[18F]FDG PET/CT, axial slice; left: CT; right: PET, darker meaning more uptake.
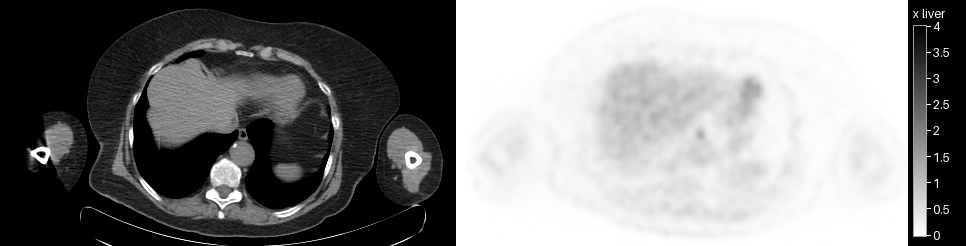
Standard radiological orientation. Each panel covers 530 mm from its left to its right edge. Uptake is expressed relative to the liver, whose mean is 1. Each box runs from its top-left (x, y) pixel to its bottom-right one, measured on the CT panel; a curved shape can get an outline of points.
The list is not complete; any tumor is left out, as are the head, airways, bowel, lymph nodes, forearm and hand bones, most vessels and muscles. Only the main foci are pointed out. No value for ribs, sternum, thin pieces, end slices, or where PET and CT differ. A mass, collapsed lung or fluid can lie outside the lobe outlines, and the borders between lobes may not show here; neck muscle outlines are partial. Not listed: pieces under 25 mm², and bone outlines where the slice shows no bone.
Lower chest and upper abdomen.
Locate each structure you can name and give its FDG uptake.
[{"structure": "liver", "location": "(147, 59) to (243, 141)", "uptake": "here 0.9 times the whole liver's mean"}, {"structure": "left lower lobe", "location": "outline (264, 119) (272, 123) (267, 146) (268, 166) (270, 173) (280, 183) (296, 184) (305, 181) (314, 177) (324, 164) (322, 177) (315, 189) (306, 198) (287, 207) (266, 207) (247, 189) (246, 177) (256, 157) (247, 128) (257, 120) and (329, 132) to (332, 143)", "uptake": "mean uptake 0.3 times the liver's"}, {"structure": "right lower lobe", "location": "outline (145, 90) (147, 104) (144, 117) (157, 151) (176, 152) (202, 136) (229, 135) (236, 131) (235, 139) (211, 163) (204, 181) (195, 190) (178, 198) (161, 194) (154, 189) (139, 172) (134, 158) (134, 110)", "uptake": "mean uptake 0.4 times the liver's"}, {"structure": "right middle lobe", "location": "(178, 50) to (202, 61)"}, {"structure": "spleen", "location": "(273, 163) to (301, 181)"}, {"structure": "myocardium", "location": "(272, 76) to (304, 114)"}, {"structure": "left ventricle", "location": "(287, 81) to (298, 94)"}, {"structure": "right ventricle", "location": "(244, 74) to (286, 99)", "uptake": "mean uptake 0.5 times the liver's"}, {"structure": "aorta", "location": "(229, 141) to (254, 166)", "uptake": "mean uptake 0.7 times the liver's"}, {"structure": "inferior vena cava", "location": "(210, 115) to (237, 132)", "uptake": "mean uptake 0.9 times the liver's"}, {"structure": "left deep back muscles", "location": "(226, 205) to (266, 222)", "uptake": "mean uptake 0.5 times the liver's"}, {"structure": "right deep back muscles", "location": "(175, 201) to (216, 216)", "uptake": "mean uptake 0.4 times the liver's"}, {"structure": "left humerus", "location": "(405, 151) to (420, 168)"}, {"structure": "right humerus", "location": "(31, 147) to (50, 162)"}, {"structure": "sternum", "location": "(238, 51) to (251, 55)"}, {"structure": "vertebrae (parts of three levels)", "location": "(211, 160) to (240, 186) and (208, 189) to (216, 194) and (230, 191) to (239, 195) and (206, 193) to (240, 207) and (219, 212) to (222, 217)"}, {"structure": "right ribs", "location": "(149, 63) to (162, 74) and (133, 90) to (139, 104) and (129, 128) to (132, 146) and (140, 178) to (160, 200)"}, {"structure": "left ribs", "location": "(319, 83) to (329, 94) and (332, 114) to (338, 128) and (324, 153) to (333, 176) and (274, 200) to (307, 216)"}]